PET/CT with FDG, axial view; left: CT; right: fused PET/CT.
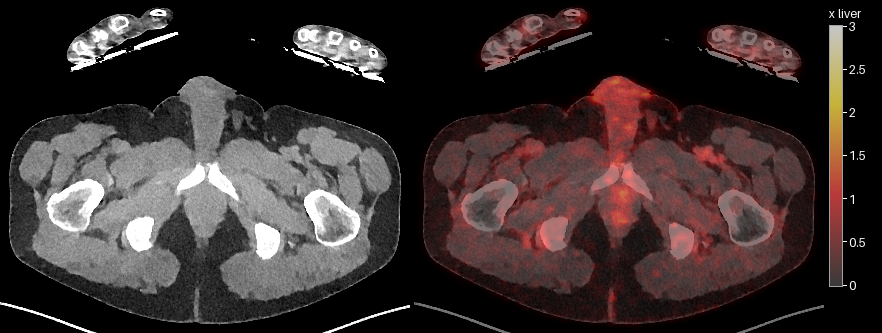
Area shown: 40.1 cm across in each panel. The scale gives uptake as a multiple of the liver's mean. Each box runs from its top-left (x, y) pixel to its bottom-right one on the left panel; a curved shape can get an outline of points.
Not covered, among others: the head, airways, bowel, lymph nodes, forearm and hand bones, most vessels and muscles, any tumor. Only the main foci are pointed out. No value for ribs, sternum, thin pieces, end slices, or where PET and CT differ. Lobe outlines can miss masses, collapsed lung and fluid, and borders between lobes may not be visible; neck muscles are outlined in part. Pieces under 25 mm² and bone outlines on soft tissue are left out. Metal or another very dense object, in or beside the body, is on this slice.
The slice passes through the pelvis.
Structures:
- Left gluteus maximus: (226, 245) to (362, 296); mean uptake 0.3 times the liver's
- Right gluteus maximus: (40, 230) to (176, 289); mean uptake 0.2 times the liver's
- Left iliopsoas: (306, 170) to (324, 187); mean uptake 0.2 times the liver's
- Right iliopsoas: (85, 159) to (105, 176); mean uptake 0.3 times the liver's
- Left ischium: (255, 224) to (280, 258); mean uptake 0.5 times the liver's
- Left pubic bone: outline (212, 162) (217, 164) (220, 172) (231, 182) (240, 203) (230, 200) (209, 180) (207, 172); mean uptake 0.7 times the liver's
- Right ischium: (126, 218) to (152, 250); mean uptake 0.5 times the liver's
- Right pubic bone: (173, 164) to (205, 194)
- Left femur: (304, 188) to (360, 246); mean uptake 0.2 times the liver's
- Right femur: (47, 179) to (103, 230); mean uptake 0.2 times the liver's